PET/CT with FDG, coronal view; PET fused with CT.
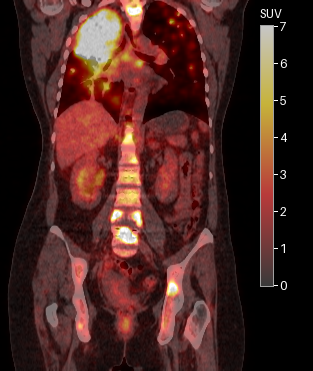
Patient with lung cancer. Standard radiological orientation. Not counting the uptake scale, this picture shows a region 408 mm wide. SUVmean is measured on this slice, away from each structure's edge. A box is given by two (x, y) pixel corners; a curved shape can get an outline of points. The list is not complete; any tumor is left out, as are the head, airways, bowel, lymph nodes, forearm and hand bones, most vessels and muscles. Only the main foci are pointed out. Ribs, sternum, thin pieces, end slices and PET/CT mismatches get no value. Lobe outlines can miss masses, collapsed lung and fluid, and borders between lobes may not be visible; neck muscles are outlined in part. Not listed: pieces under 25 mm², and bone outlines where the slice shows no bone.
The plane lies in the middle of the trunk.
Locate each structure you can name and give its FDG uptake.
[{"structure": "left adrenal gland", "location": "(148, 129)-(152, 134)"}, {"structure": "right adrenal gland", "location": "(113, 131)-(116, 138)"}, {"structure": "left kidney", "location": "(155, 146)-(177, 201) and (148, 141)-(158, 149)", "uptake": "SUVmean about 1.9, below the liver"}, {"structure": "right kidney", "location": "(70, 150)-(102, 209)", "uptake": "SUVmean about 2.4, similar to the liver"}, {"structure": "liver", "location": "(56, 101)-(116, 166)", "uptake": "SUVmean about 2.5"}, {"structure": "left lower lobe", "location": "(143, 62)-(206, 123)", "uptake": "SUVmean about 0.7, well below the liver"}, {"structure": "right lower lobe", "location": "outline (70, 52) (83, 69) (80, 79) (81, 87) (86, 90) (88, 96) (95, 96) (97, 93) (96, 88) (98, 92) (105, 96) (111, 89) (111, 81) (122, 82) (120, 102) (119, 95) (109, 97) (113, 105) (119, 105) (117, 121) (113, 119) (100, 102) (93, 98) (74, 102) (58, 115) (63, 89) (63, 77) (65, 76) and (101, 75)-(105, 78)", "uptake": "SUVmean about 1.3, below the liver"}, {"structure": "left upper lobe", "location": "(143, 2)-(201, 66)", "uptake": "SUVmean about 1.0, below the liver"}, {"structure": "pancreas", "location": "(168, 135)-(187, 145)", "uptake": "SUVmean about 1.6, below the liver"}, {"structure": "spleen", "location": "(199, 124)-(205, 130)"}, {"structure": "stomach", "location": "(147, 111)-(188, 132)", "uptake": "SUVmean about 0.7, well below the liver"}, {"structure": "left atrium", "location": "(132, 71)-(136, 78)"}, {"structure": "aorta", "location": "(132, 81)-(147, 143) and (137, 37)-(150, 50)", "uptake": "SUVmean about 1.5, below the liver"}, {"structure": "left iliac vein", "location": "(139, 240)-(151, 256)", "uptake": "SUVmean about 1.2, below the liver"}, {"structure": "pulmonary artery", "location": "(145, 47)-(165, 59)"}, {"structure": "right gluteus maximus", "location": "(35, 275)-(43, 308) and (38, 320)-(42, 327)"}, {"structure": "left gluteus medius", "location": "(192, 242)-(213, 297)", "uptake": "SUVmean about 0.8"}, {"structure": "right gluteus medius", "location": "(39, 232)-(65, 289)", "uptake": "SUVmean about 0.6"}, {"structure": "left gluteus minimus", "location": "(182, 260)-(192, 297)", "uptake": "SUVmean about 0.8"}, {"structure": "right gluteus minimus", "location": "(66, 268)-(70, 280)"}, {"structure": "left psoas", "location": "(142, 191)-(163, 248)", "uptake": "SUVmean about 0.7"}, {"structure": "left iliacus", "location": "(166, 242)-(193, 263)", "uptake": "SUVmean about 0.8"}, {"structure": "right psoas", "location": "(92, 187)-(114, 239)", "uptake": "SUVmean about 0.8"}, {"structure": "right iliacus", "location": "(66, 238)-(85, 256)"}, {"structure": "left ilium, acetabulum and ischium", "location": "outline (203, 229) (208, 229) (211, 234) (211, 241) (200, 244) (189, 255) (184, 264) (180, 279) (182, 303) (173, 315) (172, 336) (165, 344) (159, 344) (157, 335) (162, 325) (162, 307) (167, 289) (167, 268) (170, 264) (175, 264) (185, 258)", "uptake": "SUVmean about 1.9 away from the focus"}, {"structure": "right ilium and ischium", "location": "outline (52, 225) (56, 225) (61, 230) (73, 256) (85, 260) (86, 271) (81, 281) (81, 291) (83, 292) (87, 311) (86, 329) (89, 335) (87, 340) (81, 340) (76, 329) (77, 311) (73, 303) (76, 287) (72, 276) (70, 255) (63, 240) (51, 231)", "uptake": "SUVmean about 2.2"}, {"structure": "sacrum", "location": "(113, 247)-(135, 256)", "uptake": "SUVmean about 3.2"}, {"structure": "right clavicle", "location": "(82, 0)-(89, 6)"}, {"structure": "left femur", "location": "(184, 302)-(209, 349)", "uptake": "SUVmean about 0.9"}, {"structure": "right femur", "location": "(46, 304)-(56, 327)"}, {"structure": "left humerus", "location": "(201, 0)-(222, 6)", "uptake": "SUVmean about 0.6"}, {"structure": "right humerus", "location": "(40, 0)-(62, 14)", "uptake": "SUVmean about 0.7"}, {"structure": "left scapula", "location": "(201, 4)-(211, 10)"}, {"structure": "right scapula", "location": "(70, 0)-(75, 5)"}, {"structure": "vertebrae (parts of 11 levels)", "location": "(119, 0)-(138, 6) and (125, 4)-(142, 16) and (129, 17)-(141, 27) and (132, 28)-(138, 31) and (126, 124)-(131, 128) and (121, 129)-(133, 145) and (118, 146)-(137, 162) and (117, 167)-(140, 184) and (115, 187)-(140, 205) and (110, 210)-(141, 226) and (110, 225)-(137, 244)", "uptake": "SUVmean about 3.9 away from the foci"}, {"structure": "right ribs", "location": "(99, 0)-(113, 5) and (79, 15)-(86, 21) and (71, 26)-(76, 33) and (66, 37)-(69, 46) and (63, 51)-(67, 59) and (61, 66)-(65, 72) and (58, 79)-(62, 87) and (56, 92)-(60, 100) and (54, 109)-(56, 117) and (51, 133)-(55, 141) and (51, 161)-(53, 170)"}, {"structure": "left ribs", "location": "(142, 0)-(144, 5) and (178, 9)-(185, 14) and (189, 19)-(194, 25) and (197, 36)-(201, 42) and (201, 52)-(203, 61) and (203, 67)-(206, 76) and (204, 84)-(208, 91) and (204, 97)-(208, 106) and (209, 118)-(210, 125) and (209, 144)-(212, 151) and (209, 172)-(211, 177)"}]
On PET there is increased uptake at (78, 174)-(82, 181), in or next to the right kidney (peak SUV 4.5 in this picture).
There is a focus of increased uptake in the spine (peak over SUV 7, where the scale ends), at (115, 227)-(137, 243). Increased uptake in the chest, right of the midline, next to the right lower lobe covers (73, 7)-(143, 91) (peak over SUV 7, where the scale ends). A focus of increased uptake lies in the left hip bone, at (167, 281)-(177, 295); peak over SUV 7, where the scale ends. Focal uptake at the edge of the spine, at (126, 0)-(141, 16): peak over SUV 7, where the scale ends. There is a focus of increased uptake in the spine (peak over SUV 7, where the scale ends), at (110, 210)-(121, 220). A focus of increased uptake lies in the spine, at (131, 212)-(141, 224); peak over SUV 7, where the scale ends.